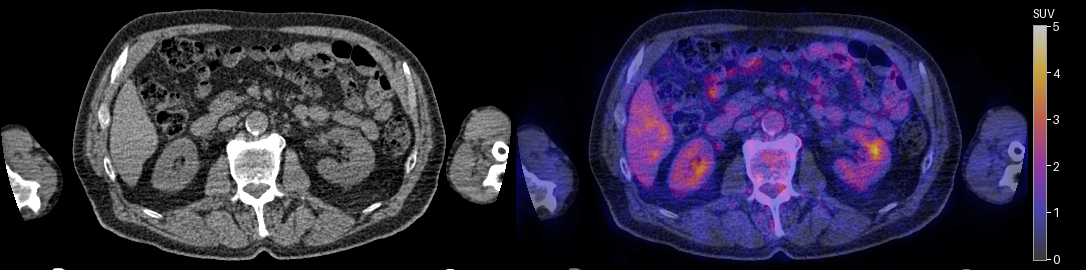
FDG PET/CT, axial slice; left: CT; right: fused PET/CT.
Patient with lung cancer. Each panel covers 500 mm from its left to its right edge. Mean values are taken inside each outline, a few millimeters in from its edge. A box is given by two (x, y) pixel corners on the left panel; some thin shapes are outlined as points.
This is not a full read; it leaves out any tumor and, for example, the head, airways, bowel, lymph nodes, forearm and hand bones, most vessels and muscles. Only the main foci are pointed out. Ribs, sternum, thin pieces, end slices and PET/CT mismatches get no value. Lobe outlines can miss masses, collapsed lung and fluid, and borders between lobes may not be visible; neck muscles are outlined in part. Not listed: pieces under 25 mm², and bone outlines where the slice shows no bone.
The slice passes through the abdomen.
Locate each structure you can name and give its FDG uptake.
The left kidney is at (317, 129)-(374, 185), mean SUV 2.2. The right kidney is at (152, 138)-(197, 191), mean SUV 2.3. Liver (109, 79)-(157, 185): mean SUV 2.1. Pancreas, (209, 92)-(245, 115), mean SUV 1.2. Aorta (246, 110)-(268, 134): mean SUV 1.6. The IVC is at (218, 116)-(237, 131). The left paraspinal muscles are at (268, 201)-(347, 243), mean SUV 0.7. Right paraspinal muscles, (169, 207)-(254, 245), mean SUV 0.9. The left psoas muscle is at (284, 150)-(307, 189), mean SUV 0.6. Right psoas muscle, (206, 158)-(228, 195), mean SUV 0.6. Right humerus, (8, 169)-(39, 211), mean SUV 0.6. Vertebra, (228, 135)-(285, 235), mean SUV 1.7. Right ribs: (98, 112)-(108, 125) and (104, 158)-(114, 177) and (143, 209)-(160, 217). Left ribs: (408, 152)-(416, 171) and (363, 203)-(380, 211).